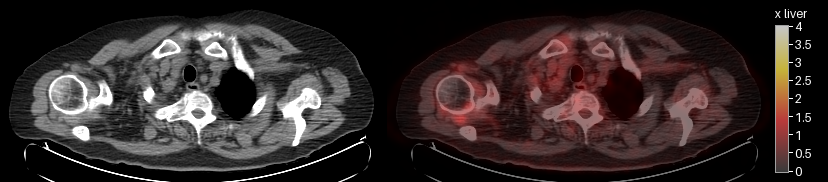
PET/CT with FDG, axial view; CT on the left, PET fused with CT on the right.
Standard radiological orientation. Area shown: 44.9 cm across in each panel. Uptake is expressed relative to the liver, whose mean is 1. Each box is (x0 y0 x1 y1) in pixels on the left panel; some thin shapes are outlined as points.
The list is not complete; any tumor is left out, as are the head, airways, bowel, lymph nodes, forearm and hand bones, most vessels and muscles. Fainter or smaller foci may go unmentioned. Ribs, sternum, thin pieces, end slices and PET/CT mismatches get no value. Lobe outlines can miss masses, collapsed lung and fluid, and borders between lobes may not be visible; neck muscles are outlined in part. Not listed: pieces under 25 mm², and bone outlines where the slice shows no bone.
Level of the thoracic inlet.
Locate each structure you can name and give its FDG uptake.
Outlined structures:
Left upper lobe: (216 68 254 118); mean uptake 0.3 times the liver's
Left deep back muscles: (202 124 227 143); mean uptake 0.4 times the liver's
Right deep back muscles: (167 122 193 141); mean uptake 0.5 times the liver's
Left clavicle: (205 41 227 58)
Right clavicle: (152 40 179 58); mean uptake 0.7 times the liver's
Right humerus: (49 75 87 114); mean uptake 0.3 times the liver's
Left scapula: outline 305,88 318,95 320,103 316,108 307,107 301,112 305,128 299,141 293,144 296,127 293,120 285,116 280,104 295,99; mean uptake 0.4 times the liver's
Right scapula: (85 84 111 111) and (73 125 88 139)
Sternum: (198 31 215 41) and (180 34 185 38)
Vertebrae (parts of two levels): (185 92 195 99) and outline 200,93 208,97 211,103 210,114 215,118 200,129 198,136 196,127 187,119 170,121 167,118 184,110 190,99
Right ribs: (143 87 154 102) and outline 181,100 183,100 182,107 169,110 163,118 154,115 156,110 168,107
Left ribs: (231 37 252 79) and (251 97 264 115)